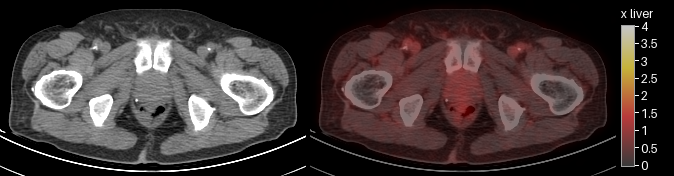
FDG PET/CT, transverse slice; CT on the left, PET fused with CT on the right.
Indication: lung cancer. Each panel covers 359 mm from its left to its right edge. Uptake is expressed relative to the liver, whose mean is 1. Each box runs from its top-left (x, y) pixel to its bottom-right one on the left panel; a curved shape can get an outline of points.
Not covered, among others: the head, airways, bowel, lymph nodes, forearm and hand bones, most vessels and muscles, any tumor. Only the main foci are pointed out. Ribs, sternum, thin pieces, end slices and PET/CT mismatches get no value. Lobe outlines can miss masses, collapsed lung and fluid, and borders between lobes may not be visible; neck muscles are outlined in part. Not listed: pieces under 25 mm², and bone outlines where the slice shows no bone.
The slice passes through the pelvis.
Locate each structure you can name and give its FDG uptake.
[{"structure": "left femoral artery", "location": "(207, 42) to (214, 51)"}, {"structure": "right femoral artery", "location": "(93, 39) to (100, 47)"}, {"structure": "left femoral vein", "location": "(197, 46) to (207, 55)"}, {"structure": "right femoral vein", "location": "(100, 42) to (109, 50)"}, {"structure": "left gluteus maximus", "location": "(163, 118) to (265, 154)", "uptake": "about 0.3 x liver"}, {"structure": "right gluteus maximus", "location": "(33, 111) to (133, 148)", "uptake": "about 0.3 x liver"}, {"structure": "left iliopsoas muscle", "location": "(216, 49) to (241, 69)", "uptake": "about 0.3 x liver"}, {"structure": "right iliopsoas muscle", "location": "(70, 47) to (92, 67)", "uptake": "about 0.4 x liver"}, {"structure": "left ischium", "location": "(189, 95) to (212, 130)", "uptake": "about 0.3 x liver"}, {"structure": "left body of the pubic bone", "location": "(153, 41) to (170, 72)", "uptake": "about 0.4 x liver"}, {"structure": "right ischium", "location": "(89, 94) to (111, 125)", "uptake": "about 0.3 x liver"}, {"structure": "right body of the pubic bone", "location": "(134, 40) to (150, 73)", "uptake": "about 0.5 x liver"}, {"structure": "left femur", "location": "(220, 72) to (272, 114)", "uptake": "about 0.1 x liver"}, {"structure": "right femur", "location": "(34, 69) to (82, 108)", "uptake": "about 0.2 x liver"}]